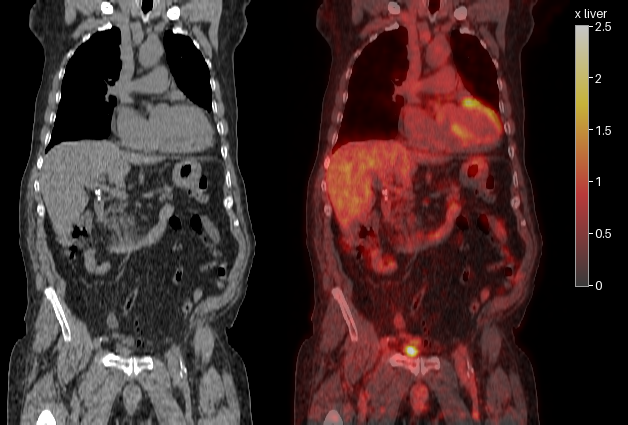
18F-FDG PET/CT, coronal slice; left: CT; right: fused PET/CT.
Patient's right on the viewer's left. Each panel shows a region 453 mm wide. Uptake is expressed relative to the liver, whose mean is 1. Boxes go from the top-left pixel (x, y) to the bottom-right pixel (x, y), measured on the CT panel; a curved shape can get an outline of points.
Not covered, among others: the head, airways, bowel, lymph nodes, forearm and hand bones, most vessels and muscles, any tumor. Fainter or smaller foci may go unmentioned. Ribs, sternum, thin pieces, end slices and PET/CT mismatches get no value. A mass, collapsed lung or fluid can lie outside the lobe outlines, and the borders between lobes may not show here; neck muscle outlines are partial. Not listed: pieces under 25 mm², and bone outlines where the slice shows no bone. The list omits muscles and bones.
The plane lies in the middle of the trunk.
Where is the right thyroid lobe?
At (131, 3) to (141, 18).
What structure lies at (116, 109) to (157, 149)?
Right atrium, mean uptake 0.7 times the liver's.
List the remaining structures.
Right external iliac or femoral vein: (94, 337) to (99, 349)
Left upper lobe: (165, 31) to (211, 108); mean uptake 0.2 times the liver's
Stomach: (172, 159) to (201, 186); mean uptake 0.6 times the liver's
Myocardium: outline (176, 103) (189, 103) (190, 106) (196, 106) (197, 109) (203, 112) (213, 131) (213, 143) (208, 149) (203, 149) (202, 152) (176, 152) (175, 149) (171, 149) (162, 140) (159, 128) (169, 131) (180, 144) (183, 144) (184, 147) (191, 147) (192, 150) (195, 150) (196, 147) (204, 147) (208, 143) (208, 131) (201, 119) (195, 115) (194, 111) (172, 111) (171, 106) (175, 106); mean uptake 0.9 times the liver's
Left external iliac or femoral artery: outline (172, 347) (178, 347) (181, 355) (183, 356) (186, 372) (185, 377) (181, 377) (180, 359) (176, 353) (173, 352)
Pulmonary artery: (132, 69) to (168, 93); mean uptake 0.8 times the liver's
Urinary bladder: (116, 344) to (131, 355); peak over 2.5 x liver, where the scale ends
Pancreas: (105, 200) to (131, 233) and (159, 187) to (172, 202)
Right upper lobe: (61, 28) to (120, 93); mean uptake 0.2 times the liver's
Left ventricle: (159, 109) to (208, 149); mean uptake 0.8 times the liver's
Liver: (39, 141) to (161, 246); mean uptake on this slice 1.0 times the whole liver's mean
Right ventricle: (149, 134) to (173, 152)
Right lower lobe: outline (53, 131) (55, 134) (58, 131) (105, 131) (105, 133) (102, 136) (98, 136) (97, 133) (88, 133) (87, 136) (82, 137) (82, 140) (61, 140) (60, 143) (54, 143) (46, 152)
Right external iliac or femoral artery: (98, 337) to (106, 340)
Aorta: (139, 41) to (162, 68); mean uptake 0.7 times the liver's
Left femoral vein: (167, 350) to (178, 374); mean uptake 0.7 times the liver's
Right middle lobe: (54, 91) to (110, 133); mean uptake 0.2 times the liver's
Left thyroid lobe: (149, 3) to (161, 18)
Portal and splenic vein: outline (101, 175) (104, 175) (104, 183) (108, 187) (118, 187) (119, 191) (125, 191) (128, 194) (128, 199) (119, 199) (118, 196) (111, 196) (110, 193) (102, 190) (102, 187) (99, 186) (102, 183) (99, 180) and (142, 191) to (153, 196)